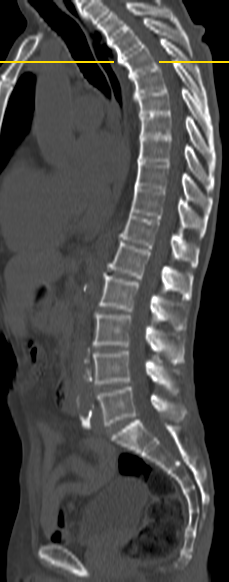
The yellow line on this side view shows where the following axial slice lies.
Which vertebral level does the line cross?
The line runs through the body of T5.
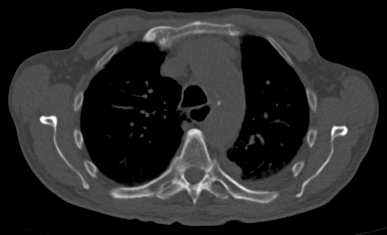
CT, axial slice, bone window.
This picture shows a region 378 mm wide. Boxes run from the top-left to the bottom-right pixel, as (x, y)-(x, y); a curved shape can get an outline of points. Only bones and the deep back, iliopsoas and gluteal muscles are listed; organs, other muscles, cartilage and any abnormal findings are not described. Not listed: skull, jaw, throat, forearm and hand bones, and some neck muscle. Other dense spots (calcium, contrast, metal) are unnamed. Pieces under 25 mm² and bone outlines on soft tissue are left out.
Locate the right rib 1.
At (143, 30)-(149, 40).
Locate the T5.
At (178, 130)-(211, 171) and (187, 187)-(200, 202).
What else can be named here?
Right paraspinal muscles: (160, 193)-(188, 208)
Right rib 3: (73, 92)-(82, 111)
Right rib 4: (73, 130)-(82, 149)
Right rib 2: (95, 47)-(116, 68)
Left rib 5: (292, 163)-(303, 175)
Right scapula: outline (43, 115) (56, 117) (56, 143) (66, 160) (81, 174) (88, 187) (83, 186) (79, 176) (58, 153) (53, 141) (53, 129) (40, 122) (40, 117)
Right rib 5: (84, 161)-(97, 177)
Left rib 2: (269, 38)-(291, 63)
Left scapula: outline (335, 125) (345, 126) (346, 134) (334, 139) (333, 151) (328, 162) (298, 196) (302, 184) (328, 157) (331, 149) (331, 129)
Part of T6: outline (182, 170) (189, 185) (165, 198) (159, 197) (159, 192) (177, 180) and outline (205, 174) (213, 180) (211, 184) (213, 186) (221, 187) (228, 196) (221, 198) (205, 188) (201, 189) (195, 186)
Left rib 6: outline (218, 170) (250, 190) (276, 192) (277, 195) (264, 203) (237, 198) (218, 180)
Sternum: (164, 20)-(229, 42)
Left rib 3: (306, 89)-(316, 111)
Left rib 4: (307, 129)-(316, 146)
Left paraspinal muscles: (200, 193)-(229, 209)
Right rib 6: outline (173, 162) (175, 175) (154, 195) (115, 197) (110, 194) (112, 189) (139, 187) (151, 182)